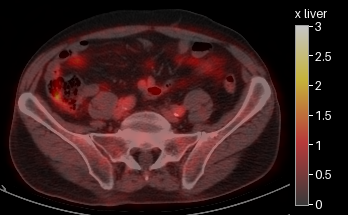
FDG PET/CT, transverse slice; fused image.
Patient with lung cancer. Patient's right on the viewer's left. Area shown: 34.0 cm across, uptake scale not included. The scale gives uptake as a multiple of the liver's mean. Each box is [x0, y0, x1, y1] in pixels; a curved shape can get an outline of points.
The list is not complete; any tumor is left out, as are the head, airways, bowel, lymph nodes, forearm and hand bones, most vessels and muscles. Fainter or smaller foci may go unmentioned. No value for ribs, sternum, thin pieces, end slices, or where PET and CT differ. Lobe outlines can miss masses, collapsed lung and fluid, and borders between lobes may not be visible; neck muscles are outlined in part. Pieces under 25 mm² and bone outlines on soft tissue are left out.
Pelvic level.
The left iliac artery is at [171, 105, 183, 115]. Right iliac artery: [120, 95, 134, 108]. The left iliac vein is at [161, 109, 178, 122]. Right iliac vein at [114, 106, 126, 118]. The left deep back muscles are at [151, 167, 177, 189], mean uptake 0.3 times the liver's. Right deep back muscles [115, 170, 141, 190]: mean uptake 0.4 times the liver's. Left gluteus maximus, [201, 158, 237, 186], mean uptake 0.3 times the liver's. Right gluteus maximus, [52, 164, 92, 189], mean uptake 0.3 times the liver's. Left gluteus medius outline 266,105 271,107 269,118 253,141 226,158 212,162 214,153: mean uptake 0.3 times the liver's. The right gluteus medius is at outline 25,117 77,152 82,159 82,165 70,165 45,154 26,127, mean uptake 0.4 times the liver's. Left psoas [183, 90, 210, 122]: mean uptake 0.3 times the liver's. Left iliacus at outline 242,97 243,101 238,112 227,123 212,130 204,127 218,120. Right psoas [89, 93, 117, 120]: mean uptake 0.4 times the liver's. Right iliacus at outline 53,114 69,123 85,126 87,128 81,132 66,128 57,121. The left ilium is at outline 254,77 260,77 267,83 269,96 266,101 212,150 202,174 190,188 184,188 183,170 190,153 203,133 217,131 235,117 247,97, mean uptake 0.4 times the liver's. Right ilium, outline 25,93 30,93 63,128 88,136 110,166 111,188 101,186 89,172 81,154 70,143 20,109 18,101, mean uptake 0.4 times the liver's. Sacrum [90, 129, 200, 169]: mean uptake 0.5 times the liver's. Vertebra: [123, 112, 169, 127].